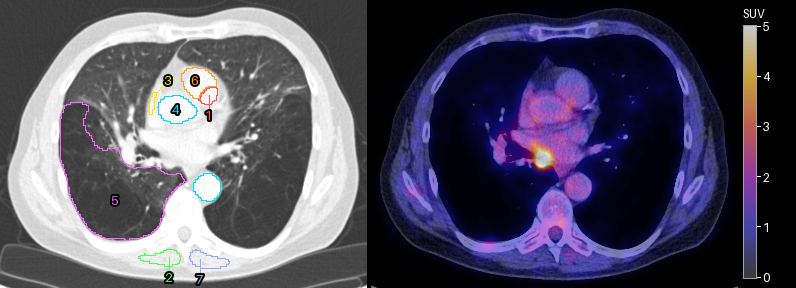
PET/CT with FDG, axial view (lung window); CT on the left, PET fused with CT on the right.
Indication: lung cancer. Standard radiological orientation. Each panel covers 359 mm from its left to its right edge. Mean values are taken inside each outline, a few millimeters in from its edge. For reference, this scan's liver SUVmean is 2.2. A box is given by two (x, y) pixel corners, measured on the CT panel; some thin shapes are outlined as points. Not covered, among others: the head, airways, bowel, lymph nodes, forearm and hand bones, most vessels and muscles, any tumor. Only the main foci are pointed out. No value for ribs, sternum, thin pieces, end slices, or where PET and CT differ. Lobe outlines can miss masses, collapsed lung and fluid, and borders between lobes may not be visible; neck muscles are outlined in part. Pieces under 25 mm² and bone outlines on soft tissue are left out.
Thoracic level.
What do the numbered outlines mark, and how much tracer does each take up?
1: pulmonary artery
2: right paraspinal muscles, mean SUV 0.9
3: right atrium
4: aorta, mean SUV 1.8, below the liver
5: lower lobe of the right lung, mean SUV 0.2, well below the liver
6: top of the right ventricular outflow tract or start of the pulmonary artery, mean SUV 1.0, below the liver
7: left paraspinal muscles, mean SUV 1.3
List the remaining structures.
Lower lobe of the left lung: (203, 112)-(311, 248); mean SUV 0.2, well below the liver
Middle lobe of the right lung: (64, 73)-(152, 149); mean SUV 0.5, well below the liver
Upper lobe of the left lung: (177, 35)-(311, 143); mean SUV 0.3, well below the liver
Upper lobe of the right lung: (73, 39)-(180, 84); mean SUV 0.3, well below the liver
Left atrium: (164, 124)-(214, 160); mean SUV 2.0, similar to the liver
Left scapula: (312, 176)-(332, 203)
Right scapula: (32, 172)-(60, 210)
Sternum: (167, 25)-(218, 39)
Vertebrae (parts of two levels): outline (186, 192) (191, 193) (200, 205) (200, 237) (211, 242) (219, 254) (212, 254) (197, 243) (186, 244) (193, 232) (188, 224) (181, 224) (176, 229) (182, 244) (172, 241) (159, 251) (149, 251) (149, 247) (169, 235) (172, 222) (167, 215) (167, 205) (175, 193) (169, 202) (171, 215) (180, 216) (184, 205) (183, 212) (193, 212) (195, 205) and (178, 247)-(189, 260)
Right ribs: (98, 38)-(112, 49) and (60, 73)-(74, 94) and (52, 122)-(59, 141) and (58, 168)-(66, 197) and outline (164, 219) (168, 224) (166, 234) (147, 248) (136, 251) (107, 251) (95, 246) (86, 235) (88, 233) (107, 244) (125, 244) (150, 236) (160, 228)
Left ribs: (306, 70)-(316, 94) and (314, 125)-(320, 149) and (303, 172)-(311, 198) and outline (203, 223) (219, 240) (243, 250) (262, 249) (288, 232) (271, 251) (246, 257) (220, 250) (202, 235)
A focus of increased uptake lies in the chest, near the midline, next to the lower lobe of the right lung, at (165, 165)-(173, 169); SUV up to 4.8 here.